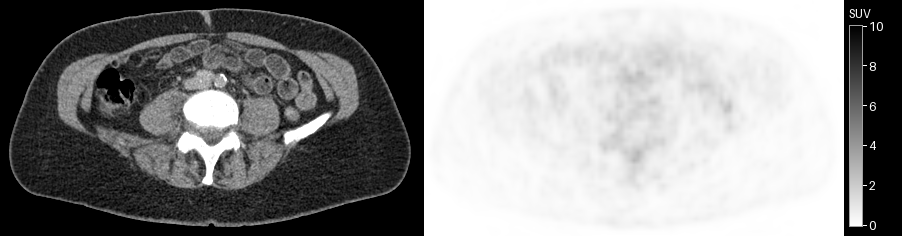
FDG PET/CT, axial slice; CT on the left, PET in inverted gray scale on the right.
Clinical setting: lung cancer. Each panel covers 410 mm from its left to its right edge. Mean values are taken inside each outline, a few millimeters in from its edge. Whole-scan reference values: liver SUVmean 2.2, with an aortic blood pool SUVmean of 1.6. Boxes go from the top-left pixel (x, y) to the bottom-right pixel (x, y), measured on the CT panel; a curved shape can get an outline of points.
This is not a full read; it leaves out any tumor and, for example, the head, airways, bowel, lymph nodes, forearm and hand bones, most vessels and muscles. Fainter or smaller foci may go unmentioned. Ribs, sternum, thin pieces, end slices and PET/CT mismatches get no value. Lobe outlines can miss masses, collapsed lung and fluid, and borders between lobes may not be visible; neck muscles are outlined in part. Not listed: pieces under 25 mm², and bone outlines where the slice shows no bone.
Level of the iliac crests.
Left common iliac artery at (215, 75) to (226, 88). Right common iliac artery: (195, 70) to (213, 81). Left common iliac vein: (202, 82) to (209, 86). The right common iliac vein is at (186, 79) to (198, 88). The left deep back muscles are at (218, 146) to (280, 188), SUVmean about 0.6. Right deep back muscles (136, 146) to (201, 186): SUVmean about 0.6. Left psoas, (244, 98) to (278, 132), SUVmean about 0.7. Right psoas (142, 90) to (183, 132): SUVmean about 0.7. Left ilium: outline (324, 113) (331, 114) (314, 132) (294, 143) (284, 143) (284, 135) (287, 132) (305, 126). Vertebrae (parts of two levels), (184, 90) to (237, 126) and (178, 133) to (192, 148) and (230, 133) to (238, 146) and outline (190, 136) (201, 139) (209, 147) (231, 138) (237, 147) (224, 149) (218, 155) (212, 167) (211, 183) (202, 182) (207, 172) (204, 158) (194, 148) (182, 151), SUVmean about 1.7.